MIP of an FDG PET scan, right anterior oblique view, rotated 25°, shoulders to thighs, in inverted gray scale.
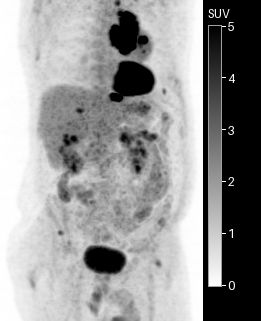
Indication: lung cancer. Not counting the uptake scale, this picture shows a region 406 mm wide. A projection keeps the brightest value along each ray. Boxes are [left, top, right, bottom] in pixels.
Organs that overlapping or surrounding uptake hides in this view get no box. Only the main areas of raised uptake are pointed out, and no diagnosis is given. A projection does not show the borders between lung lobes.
[{"structure": "heart", "location": "[90, 47, 157, 100]", "uptake": "peak above SUV 5, the top of the scale"}, {"structure": "liver", "location": "[37, 84, 141, 176]", "uptake": "projected value about SUV 2.4"}, {"structure": "left kidney", "location": "[114, 127, 155, 179]", "uptake": "peak above SUV 5, the top of the scale"}, {"structure": "right kidney", "location": "[50, 128, 92, 180]", "uptake": "peak above SUV 5, the top of the scale"}]
An area of increased uptake lies in the chest, left of the midline, covering [106, 7, 151, 60]; peak above SUV 5, the top of the scale. A focus of increased uptake lies in the chest, left of the midline, at [113, 0, 121, 7]; peak SUV 4.7 in this picture.
There is also increased uptake at [84, 245, 125, 274] on this projection (peak above SUV 5, the top of the scale).